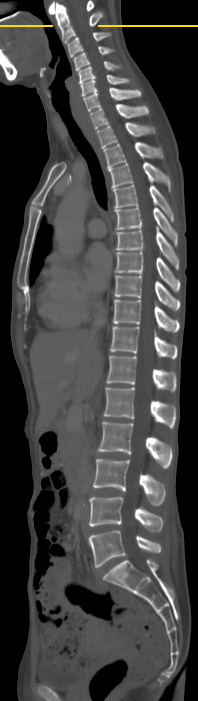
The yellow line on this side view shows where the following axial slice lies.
Level: C2.
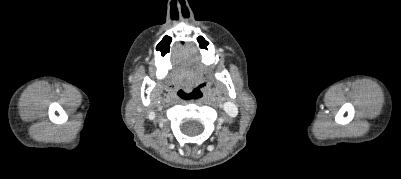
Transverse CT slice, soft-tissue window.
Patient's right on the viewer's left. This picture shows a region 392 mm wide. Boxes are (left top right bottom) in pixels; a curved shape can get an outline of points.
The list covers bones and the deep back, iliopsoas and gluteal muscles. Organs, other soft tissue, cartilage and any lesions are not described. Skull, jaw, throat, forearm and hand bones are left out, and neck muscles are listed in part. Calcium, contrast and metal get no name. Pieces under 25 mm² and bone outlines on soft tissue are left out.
The C2 vertebra is at (168 105 216 143). Left humerus: (335 102 354 124). Right humerus at (48 102 67 123).